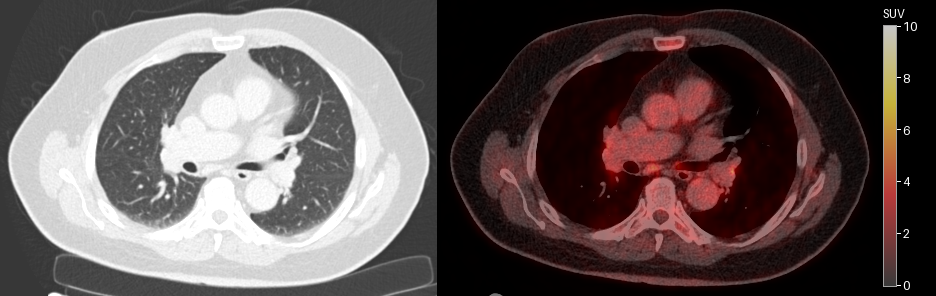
18F-FDG PET/CT, transverse slice (lung window); CT on the left, PET fused with CT on the right.
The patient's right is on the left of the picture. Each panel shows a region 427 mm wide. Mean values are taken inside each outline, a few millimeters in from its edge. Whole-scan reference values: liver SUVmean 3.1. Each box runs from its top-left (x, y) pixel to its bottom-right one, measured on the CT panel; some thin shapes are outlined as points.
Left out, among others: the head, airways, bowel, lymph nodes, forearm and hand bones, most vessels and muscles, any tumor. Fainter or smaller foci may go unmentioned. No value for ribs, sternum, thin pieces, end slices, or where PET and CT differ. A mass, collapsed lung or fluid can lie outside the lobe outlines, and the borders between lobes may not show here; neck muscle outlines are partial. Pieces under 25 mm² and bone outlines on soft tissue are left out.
Thoracic level.
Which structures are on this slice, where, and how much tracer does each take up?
| Structure | Location | Uptake |
|---|---|---|
| left lower lobe | (250, 174) to (351, 236) | SUVmean 0.9, well below the liver |
| right lower lobe | (95, 156) to (205, 228) | SUVmean 0.8, well below the liver |
| right middle lobe | (96, 108) to (160, 161) | SUVmean 0.5, well below the liver |
| left upper lobe | (249, 46) to (355, 176) | SUVmean 0.4, well below the liver |
| right upper lobe | (110, 52) to (225, 128) and (144, 142) to (161, 165) | SUVmean 0.6, well below the liver |
| aorta | (201, 94) to (237, 127) and (246, 179) to (277, 210) | SUVmean 2.7, similar to the liver |
| pulmonary artery | (175, 131) to (240, 159) and (282, 165) to (294, 181) | SUVmean 2.4, below the liver |
| main pulmonary artery | (236, 77) to (268, 119) | SUVmean 2.4, below the liver |
| left deep back muscles | (222, 234) to (258, 258) | SUVmean 1.1 |
| right deep back muscles | (181, 233) to (212, 255) | SUVmean 1.4 |
| left scapula | (350, 175) to (382, 215) | - |
| right scapula | outline (61, 169) (66, 169) (72, 175) (87, 211) (95, 219) (103, 223) (102, 227) (85, 213) (78, 190) (71, 182) (61, 177) (59, 174) | - |
| sternum | (212, 36) to (243, 49) | - |
| vertebrae (parts of two levels) | outline (215, 179) (231, 182) (234, 192) (232, 215) (245, 226) (251, 237) (249, 241) (244, 241) (231, 228) (219, 228) (229, 218) (221, 208) (211, 212) (211, 219) (217, 227) (207, 225) (194, 235) (184, 236) (206, 215) (206, 186) and (215, 234) to (221, 248) | SUVmean 2.4 |
| right ribs | (87, 132) to (95, 179) and outline (200, 199) (203, 212) (182, 233) (180, 239) (152, 236) (184, 220) (194, 211) and (99, 200) to (123, 227) | - |
| left ribs | (327, 69) to (351, 105) and (356, 140) to (365, 167) and outline (353, 194) (354, 199) (345, 215) (325, 235) (308, 244) (286, 245) (311, 239) and outline (238, 203) (245, 215) (261, 231) (271, 236) (272, 242) (257, 243) (253, 240) (249, 230) (235, 213) | - |